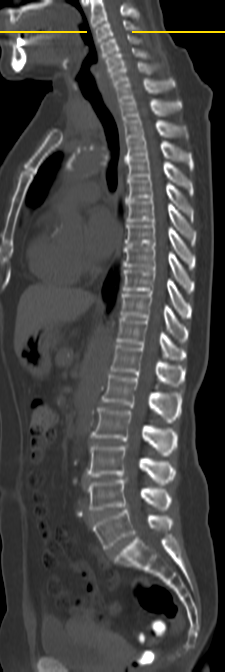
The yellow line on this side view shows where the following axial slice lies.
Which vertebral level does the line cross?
Level: C3.
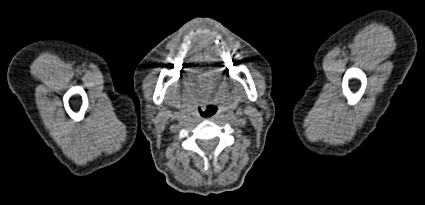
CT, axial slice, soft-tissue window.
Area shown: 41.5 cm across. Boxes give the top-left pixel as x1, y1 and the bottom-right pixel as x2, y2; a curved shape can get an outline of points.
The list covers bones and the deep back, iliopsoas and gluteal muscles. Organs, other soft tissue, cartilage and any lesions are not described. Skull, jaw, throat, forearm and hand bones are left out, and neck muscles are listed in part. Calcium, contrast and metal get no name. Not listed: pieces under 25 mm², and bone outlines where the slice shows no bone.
On this slice:
C3 vertebra: outline 205,121 219,127 227,124 232,128 229,133 232,143 223,147 215,161 213,153 221,138 214,135 193,139 206,156 206,169 205,159 198,152 184,147 184,142 194,134 194,128 and x1=179 y1=130 x2=187 y2=137
Left humerus: x1=343 y1=66 x2=366 y2=104
Right humerus: x1=64 y1=85 x2=87 y2=120